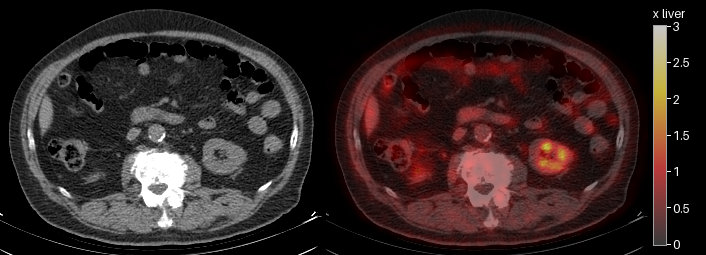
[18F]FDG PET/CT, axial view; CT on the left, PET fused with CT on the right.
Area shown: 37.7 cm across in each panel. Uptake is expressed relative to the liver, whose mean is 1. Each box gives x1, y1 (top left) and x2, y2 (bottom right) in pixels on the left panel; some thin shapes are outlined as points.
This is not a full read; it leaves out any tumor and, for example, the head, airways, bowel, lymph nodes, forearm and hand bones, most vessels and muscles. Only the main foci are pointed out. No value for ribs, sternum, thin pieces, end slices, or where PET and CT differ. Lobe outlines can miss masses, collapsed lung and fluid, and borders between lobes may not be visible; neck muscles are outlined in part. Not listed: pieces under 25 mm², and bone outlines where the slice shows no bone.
The slice passes through the abdomen.
Outlined structures:
Left kidney: x1=202 y1=138 x2=246 y2=173; about 1.3 x liver
Right kidney: x1=88 y1=172 x2=99 y2=180
Liver: x1=38 y1=96 x2=53 y2=134; mean uptake on this slice 0.9 times the whole liver's mean
Aorta: x1=147 y1=124 x2=164 y2=141; about 0.5 x liver
IVC: x1=127 y1=128 x2=139 y2=139
Left paraspinal muscles: x1=172 y1=197 x2=247 y2=229; about 0.3 x liver
Right paraspinal muscles: x1=83 y1=203 x2=157 y2=230; about 0.4 x liver
Left psoas muscle: x1=186 y1=159 x2=199 y2=184; about 0.3 x liver
Right psoas muscle: x1=122 y1=165 x2=129 y2=188
Vertebrae (parts of two levels): x1=134 y1=153 x2=187 y2=206 and x1=169 y1=196 x2=174 y2=206 and x1=149 y1=200 x2=155 y2=205 and x1=159 y1=214 x2=171 y2=226; about 0.6 x liver
Right ribs: x1=28 y1=136 x2=33 y2=147 and x1=59 y1=187 x2=69 y2=196
Left ribs: x1=291 y1=136 x2=296 y2=147 and x1=259 y1=182 x2=270 y2=190
On PET there is increased uptake at x1=218 y1=144 x2=222 y2=149, in or next to the left kidney (up to 2.4 x liver).